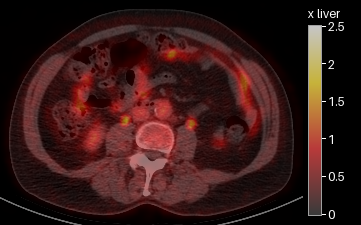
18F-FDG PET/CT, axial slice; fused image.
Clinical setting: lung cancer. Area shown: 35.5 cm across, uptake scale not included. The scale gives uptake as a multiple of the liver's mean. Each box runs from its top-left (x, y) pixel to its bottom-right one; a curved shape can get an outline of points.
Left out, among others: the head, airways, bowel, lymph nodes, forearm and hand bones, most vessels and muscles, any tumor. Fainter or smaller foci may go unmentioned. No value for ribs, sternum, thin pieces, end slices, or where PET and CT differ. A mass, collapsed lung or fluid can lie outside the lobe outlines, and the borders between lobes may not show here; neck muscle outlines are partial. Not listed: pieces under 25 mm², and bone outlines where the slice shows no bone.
The slice passes through the abdomen.
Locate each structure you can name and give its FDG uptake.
The right kidney is at (86, 127) to (104, 149). Aorta, (154, 101) to (172, 118), mean uptake 0.9 times the liver's. Inferior vena cava: (133, 111) to (149, 121). The left deep back muscles are at (153, 172) to (204, 202), mean uptake 0.3 times the liver's. The right deep back muscles are at (94, 166) to (143, 201), mean uptake 0.3 times the liver's. Left psoas, (177, 126) to (194, 160), mean uptake 0.3 times the liver's. Right psoas (105, 123) to (133, 153): mean uptake 0.4 times the liver's. The vertebrae (parts of two levels) are at (136, 123) to (173, 152) and outline (138, 156) (143, 156) (151, 162) (165, 160) (162, 167) (152, 173) (147, 185) (147, 195) (143, 193) (146, 183) (146, 169) (137, 163) and (130, 156) to (137, 167), mean uptake 0.8 times the liver's.